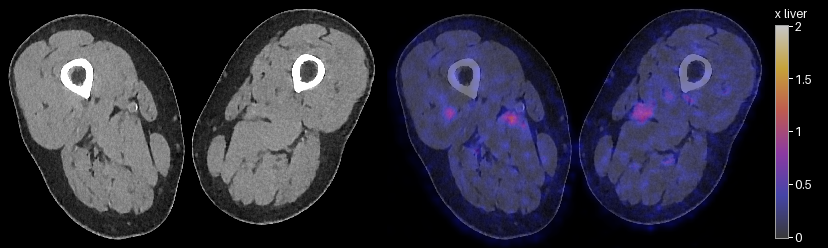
18F-FDG PET/CT, axial slice; CT on the left, PET fused with CT on the right.
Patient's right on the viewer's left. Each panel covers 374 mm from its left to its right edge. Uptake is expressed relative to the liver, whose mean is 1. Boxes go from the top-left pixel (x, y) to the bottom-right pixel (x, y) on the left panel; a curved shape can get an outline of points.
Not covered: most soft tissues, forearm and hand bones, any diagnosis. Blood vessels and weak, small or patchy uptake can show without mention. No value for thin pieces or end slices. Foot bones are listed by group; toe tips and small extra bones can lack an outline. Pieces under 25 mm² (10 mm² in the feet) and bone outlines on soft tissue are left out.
Thighs.
| Structure | Location | Uptake |
|---|---|---|
| left femur | (291, 52) to (325, 91) | mean uptake 0.2 times the liver's |
| right femur | (61, 57) to (94, 97) | mean uptake 0.2 times the liver's |